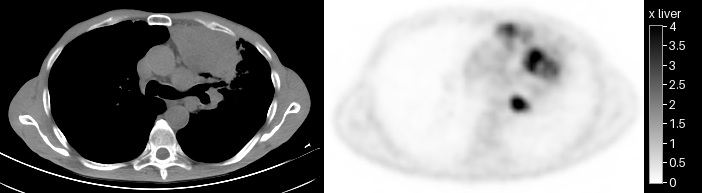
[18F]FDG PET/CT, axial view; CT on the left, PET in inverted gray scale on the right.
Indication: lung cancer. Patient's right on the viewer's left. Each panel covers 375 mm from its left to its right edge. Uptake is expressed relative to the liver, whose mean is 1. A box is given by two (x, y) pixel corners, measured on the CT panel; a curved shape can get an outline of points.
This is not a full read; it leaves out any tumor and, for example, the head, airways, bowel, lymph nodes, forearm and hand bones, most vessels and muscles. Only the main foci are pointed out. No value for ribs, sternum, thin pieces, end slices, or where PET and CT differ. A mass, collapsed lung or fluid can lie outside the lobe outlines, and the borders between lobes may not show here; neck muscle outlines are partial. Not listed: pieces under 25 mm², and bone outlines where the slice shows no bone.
The slice passes through the chest.
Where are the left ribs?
At (211, 23)-(232, 34) and (257, 46)-(270, 59) and (272, 74)-(279, 88) and (267, 103)-(275, 121) and outline (255, 137) (256, 140) (254, 144) (240, 159) (223, 164).
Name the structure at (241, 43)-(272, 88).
Upper lobe of the left lung.
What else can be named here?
Pulmonary artery: (175, 69)-(191, 87); about 1.0 x liver
Right paraspinal muscles: (134, 167)-(159, 179)
Lower lobe of the left lung: (177, 87)-(272, 161); about 0.2 x liver
Right scapula: outline (23, 115) (30, 116) (36, 122) (40, 131) (54, 147) (62, 148) (68, 154) (65, 155) (52, 148) (33, 124) (23, 123) (20, 120) (20, 116)
Right ribs: (90, 23)-(102, 29) and (48, 50)-(59, 67) and (44, 91)-(49, 112) and (54, 128)-(66, 147) and (144, 146)-(149, 153) and (85, 162)-(124, 169)
Aorta: (148, 47)-(174, 74) and (164, 104)-(189, 129); about 0.8 x liver
Lower lobe of the right lung: outline (155, 98) (163, 103) (165, 109) (154, 116) (143, 149) (132, 157) (138, 148) (143, 127) (152, 112)
Upper lobe of the right lung: (49, 21)-(168, 162); about 0.1 x liver
Left scapula: outline (292, 103) (298, 104) (299, 109) (295, 112) (287, 113) (277, 129) (267, 139) (260, 140) (264, 134) (270, 132) (282, 120) (286, 110)
Left paraspinal muscles: (168, 167)-(191, 179)
Vertebrae (parts of two levels): (134, 122)-(189, 169) and (160, 168)-(165, 177); about 0.7 x liver
Sternum: (148, 14)-(171, 25)
Focal uptake in the chest, left of the midline, next to the lower lobe of the left lung and the aorta, at (184, 94)-(206, 112): peak above the display maximum of 4 x liver. Increased uptake in the chest, left of the midline covers (172, 22)-(237, 82) (peak above the display maximum of 4 x liver).